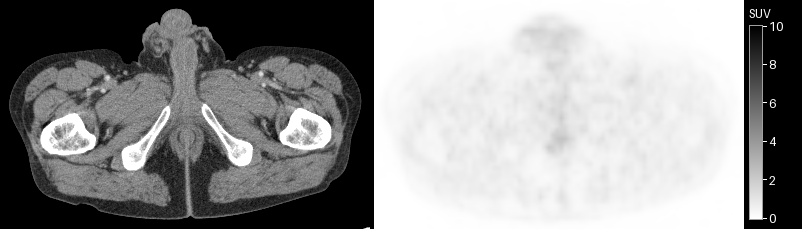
FDG PET/CT, axial slice; left: CT; right: PET, darker meaning more uptake.
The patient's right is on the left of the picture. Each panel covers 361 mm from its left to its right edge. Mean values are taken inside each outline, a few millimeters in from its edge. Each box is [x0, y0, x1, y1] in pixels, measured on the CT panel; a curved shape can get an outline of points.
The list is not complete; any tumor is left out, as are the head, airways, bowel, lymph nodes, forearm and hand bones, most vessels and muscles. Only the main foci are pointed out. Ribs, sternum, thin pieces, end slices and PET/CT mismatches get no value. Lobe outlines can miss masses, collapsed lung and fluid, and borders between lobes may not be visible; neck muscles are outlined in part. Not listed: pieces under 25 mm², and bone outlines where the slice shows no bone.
Pelvis.
Left gluteus maximus [211, 156, 330, 201]: SUVmean 0.6. Right gluteus maximus [44, 160, 166, 203]: SUVmean 0.7. Left iliopsoas at [283, 99, 294, 109]. The right iliopsoas is at [78, 105, 88, 116]. The left inferior pubic (ischiopubic) ramus and ischium are at outline 203,103 227,134 250,143 250,161 238,166 229,158 223,143 201,112, SUVmean 0.6. Right inferior pubic (ischiopubic) ramus and ischium, outline 166,107 170,108 168,118 146,151 142,166 127,169 121,155 124,148 139,142, SUVmean 0.6. The left femur is at [280, 108, 330, 149], SUVmean 0.5. The right femur is at [41, 113, 95, 154], SUVmean 0.6.